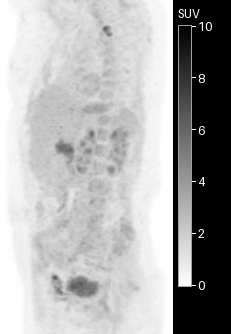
MIP of an FDG PET scan, seen from 60° left of the front (left anterior oblique), shoulders to thighs, in inverted gray scale.
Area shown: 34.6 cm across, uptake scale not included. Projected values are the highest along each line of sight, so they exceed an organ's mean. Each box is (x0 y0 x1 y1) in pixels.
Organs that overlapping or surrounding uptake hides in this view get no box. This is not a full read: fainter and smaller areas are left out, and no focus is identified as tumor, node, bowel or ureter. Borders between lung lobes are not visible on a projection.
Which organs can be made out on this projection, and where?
Organs that stand out:
Liver: (22 81 104 190); projected value about SUV 2.2
Right kidney: (65 120 100 178); peak SUV 5.7 in this picture
Left kidney: (96 119 133 180); peak SUV 5.1 in this picture
Urinary bladder: (62 270 103 300); peak SUV 6.6 in this picture
A focus of increased uptake lies in the left lung field, in or next to the left upper lobe, at (101 25 112 36); peak SUV 6.2 in this picture. There is a focus of increased uptake over the right femur (peak SUV 5.5 in this picture), at (58 290 63 295). Focal uptake over the right femur, at (55 285 61 291): peak SUV 5.4 in this picture.
Further areas of uptake project over the abdomen or pelvis at (61 143 74 163); peak SUV 6.0 in this picture.